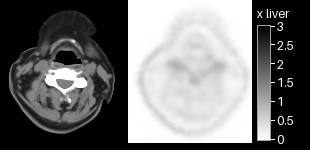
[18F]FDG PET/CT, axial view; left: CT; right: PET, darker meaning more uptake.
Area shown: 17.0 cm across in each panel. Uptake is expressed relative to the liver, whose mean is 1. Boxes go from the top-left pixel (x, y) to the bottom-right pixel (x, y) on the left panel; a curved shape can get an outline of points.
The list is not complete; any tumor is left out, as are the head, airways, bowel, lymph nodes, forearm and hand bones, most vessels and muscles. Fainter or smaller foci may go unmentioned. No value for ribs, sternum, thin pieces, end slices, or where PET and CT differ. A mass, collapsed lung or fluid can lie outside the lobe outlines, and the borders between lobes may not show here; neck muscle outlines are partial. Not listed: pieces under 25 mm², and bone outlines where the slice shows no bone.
Level of the middle cervical spine.
| Structure | Location |
|---|---|
| cervical vertebra | (45, 69) to (85, 92) |